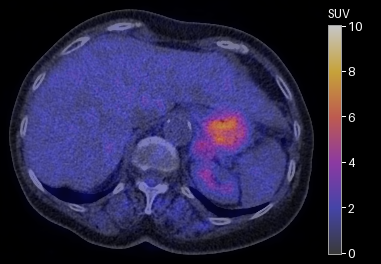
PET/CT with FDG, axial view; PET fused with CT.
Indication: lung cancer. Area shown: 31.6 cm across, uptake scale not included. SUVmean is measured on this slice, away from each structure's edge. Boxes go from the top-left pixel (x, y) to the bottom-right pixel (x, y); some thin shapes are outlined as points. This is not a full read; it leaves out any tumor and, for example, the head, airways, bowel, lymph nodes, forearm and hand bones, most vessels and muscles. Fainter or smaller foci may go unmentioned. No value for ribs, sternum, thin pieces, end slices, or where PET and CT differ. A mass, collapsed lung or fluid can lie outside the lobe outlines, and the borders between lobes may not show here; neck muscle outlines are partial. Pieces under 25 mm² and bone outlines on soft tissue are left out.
Lower chest and upper abdomen.
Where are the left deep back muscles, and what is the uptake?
At (155, 195) to (200, 234); SUVmean about 1.4.
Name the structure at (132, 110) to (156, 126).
Inferior vena cava.
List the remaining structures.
Right ribs: (63, 36) to (88, 52) and (34, 73) to (45, 89) and (20, 116) to (26, 134) and (29, 169) to (42, 189) and (112, 184) to (123, 192) and (67, 203) to (83, 211)
Stomach: (192, 107) to (254, 157); SUVmean about 4.5 away from the focus; in or next to it: peak SUV 7.2 in this picture
Right lower lobe: (49, 189) to (102, 202)
Left ribs: (275, 76) to (290, 98) and (294, 121) to (299, 137) and (288, 159) to (294, 180) and (181, 186) to (194, 197) and (251, 203) to (273, 219) and (209, 218) to (231, 223)
Left kidney: (191, 158) to (237, 203); SUVmean about 2.4
Liver: (26, 36) to (277, 189); SUVmean about 1.7
Spleen: (237, 141) to (285, 206); SUVmean about 1.6
Aorta: (163, 116) to (191, 143); SUVmean about 1.3
Vertebrae (parts of two levels): (138, 136) to (176, 155) and outline (140, 183) (145, 183) (149, 187) (154, 187) (158, 184) (163, 187) (163, 192) (158, 192) (151, 201) (148, 214) (144, 211) (148, 205) (148, 198) (138, 188) and (163, 184) to (168, 191)
Right deep back muscles: (87, 193) to (142, 231); SUVmean about 1.2
Left lower lobe: outline (194, 192) (199, 193) (218, 209) (247, 210) (264, 206) (256, 211) (223, 215) (212, 211)
A focus of increased uptake lies over the stomach, at (199, 142) to (207, 148); peak SUV 4.4 in this picture.